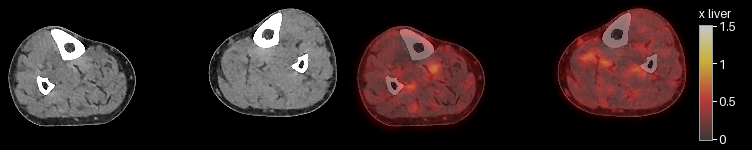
PET/CT with FDG, axial view; CT on the left, PET fused with CT on the right.
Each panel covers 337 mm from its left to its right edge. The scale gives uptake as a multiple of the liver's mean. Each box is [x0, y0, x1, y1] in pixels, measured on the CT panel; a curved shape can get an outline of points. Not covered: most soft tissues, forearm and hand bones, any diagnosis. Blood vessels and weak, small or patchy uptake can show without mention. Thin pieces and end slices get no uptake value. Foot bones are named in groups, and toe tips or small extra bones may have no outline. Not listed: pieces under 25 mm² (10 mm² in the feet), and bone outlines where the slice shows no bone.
Lower legs.
Anatomy and uptake:
- Left fibula: [292, 54, 308, 71]
- Right fibula: [37, 75, 53, 94]
- Left tibia: [254, 12, 282, 48]; mean uptake 0.1 times the liver's
- Right tibia: [51, 28, 84, 61]; mean uptake 0.1 times the liver's